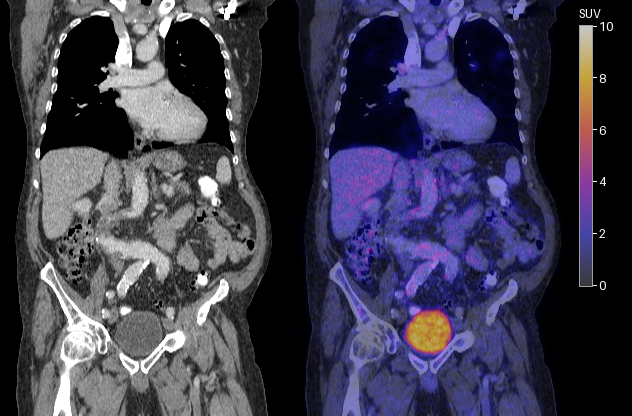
FDG PET/CT, coronal slice; left: CT; right: fused PET/CT.
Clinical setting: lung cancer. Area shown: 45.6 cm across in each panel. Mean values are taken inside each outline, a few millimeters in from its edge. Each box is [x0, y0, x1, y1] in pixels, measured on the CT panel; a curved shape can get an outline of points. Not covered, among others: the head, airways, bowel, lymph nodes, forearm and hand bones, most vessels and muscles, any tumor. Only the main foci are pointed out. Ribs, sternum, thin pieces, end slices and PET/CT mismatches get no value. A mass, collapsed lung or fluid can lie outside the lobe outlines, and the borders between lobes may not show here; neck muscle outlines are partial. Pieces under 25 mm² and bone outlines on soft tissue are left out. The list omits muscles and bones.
The plane lies in the middle of the trunk.
Left adrenal gland: [153, 187, 159, 198]. Urinary bladder, [115, 315, 161, 353], peak SUV 9.2 in this picture. Right kidney: [71, 199, 91, 216]. The liver is at [40, 148, 107, 237], SUVmean 2.5. The left lower lobe is at [199, 107, 232, 153] and [152, 142, 171, 149] and [143, 146, 149, 149], SUVmean 0.5. Right lower lobe [40, 84, 132, 156]: SUVmean 0.5. The right middle lobe is at [58, 77, 100, 91]. Left upper lobe [165, 19, 226, 113]: SUVmean 0.6. Right upper lobe, [57, 17, 117, 81], SUVmean 0.5. The pancreas is at [169, 180, 191, 196], SUVmean 1.5. The spleen is at [215, 157, 230, 183], SUVmean 1.9. Stomach [152, 152, 185, 171]: SUVmean 2.0. The left thyroid lobe is at [143, 7, 153, 20]. The right thyroid lobe is at [133, 6, 142, 18]. The myocardium is at outline 175,96 189,97 206,114 206,126 202,134 194,140 165,141 160,140 154,134 155,131 159,131 166,135 182,135 183,133 188,133 197,125 197,114 187,106 172,102 171,99, SUVmean 1.5. Left atrium [122, 86, 168, 128]: SUVmean 1.8. The left ventricle is at [156, 101, 196, 134], SUVmean 2.0. Aorta, [120, 169, 147, 216] and [136, 39, 156, 61] and [132, 242, 163, 261], SUVmean 2.2. Left iliac artery [151, 255, 167, 276] and [166, 307, 173, 318]: SUVmean 2.0. Right iliac artery [117, 260, 147, 293] and [106, 290, 114, 297] and [101, 309, 109, 318]: SUVmean 2.4. The left external iliac vein is at [164, 317, 172, 329], SUVmean 1.4. Right iliac vein, [108, 307, 116, 323], SUVmean 0.9. The inferior vena cava is at [101, 161, 120, 222] and [110, 251, 123, 269], SUVmean 2.2. Portal and splenic vein: [162, 184, 173, 196]. Pulmonary artery [107, 62, 163, 87]: SUVmean 1.8.